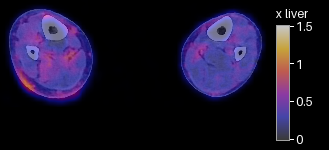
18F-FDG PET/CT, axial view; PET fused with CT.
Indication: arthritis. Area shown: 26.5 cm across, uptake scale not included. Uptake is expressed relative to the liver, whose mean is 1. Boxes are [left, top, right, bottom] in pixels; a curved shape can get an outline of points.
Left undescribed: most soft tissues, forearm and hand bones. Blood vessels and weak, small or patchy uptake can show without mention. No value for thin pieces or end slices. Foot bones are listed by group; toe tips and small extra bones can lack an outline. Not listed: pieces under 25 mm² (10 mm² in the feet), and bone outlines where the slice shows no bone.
The slice passes through the lower legs.
[{"structure": "left fibula", "location": "[235, 46, 246, 60]"}, {"structure": "right fibula", "location": "[26, 44, 37, 59]"}, {"structure": "left tibia", "location": "[207, 15, 232, 42]", "uptake": "about 0.1 x liver"}, {"structure": "right tibia", "location": "[41, 15, 66, 40]", "uptake": "about 0.1 x liver"}]